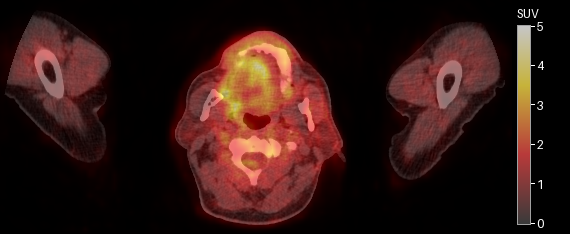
FDG PET/CT, axial view; PET fused with CT.
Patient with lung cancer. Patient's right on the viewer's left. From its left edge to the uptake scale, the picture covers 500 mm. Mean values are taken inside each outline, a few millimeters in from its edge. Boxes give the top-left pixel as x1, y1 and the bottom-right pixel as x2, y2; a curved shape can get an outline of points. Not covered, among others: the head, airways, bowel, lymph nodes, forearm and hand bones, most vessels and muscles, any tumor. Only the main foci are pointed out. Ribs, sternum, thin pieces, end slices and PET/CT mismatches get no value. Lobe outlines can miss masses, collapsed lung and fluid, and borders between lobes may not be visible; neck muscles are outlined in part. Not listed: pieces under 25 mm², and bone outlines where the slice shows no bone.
Level of the upper cervical spine.
[{"structure": "left humerus", "location": "x1=437 y1=59 x2=461 y2=108", "uptake": "mean SUV 0.6"}, {"structure": "right humerus", "location": "x1=34 y1=49 x2=63 y2=98", "uptake": "mean SUV 0.7"}, {"structure": "cervical vertebrae (parts of two levels)", "location": "outline 251,137 267,141 270,149 270,156 258,150 244,151 239,157 240,163 249,171 259,171 256,183 251,183 249,175 232,160 234,154 229,148 232,141 and x1=269 y1=140 x2=280 y2=156 and x1=286 y1=143 x2=296 y2=150", "uptake": "mean SUV 2.3"}]
Focal uptake at the level of the upper neck, over 4 cm in front of the spine, near the midline, at x1=238 y1=58 x2=267 y2=82: SUV up to 4.5 here. A focus of increased uptake lies at the level of the upper neck, right of the midline, in front of the spine, at x1=220 y1=86 x2=240 y2=116; SUV up to 4.2 here.